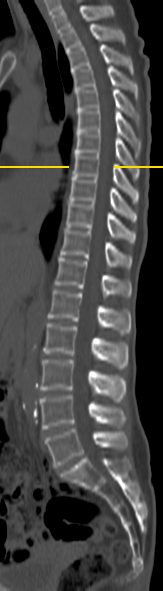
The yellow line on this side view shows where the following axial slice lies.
The line runs through the body of T8.
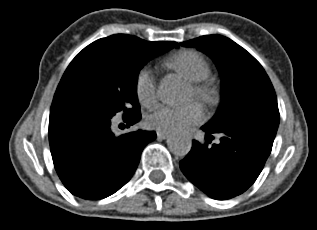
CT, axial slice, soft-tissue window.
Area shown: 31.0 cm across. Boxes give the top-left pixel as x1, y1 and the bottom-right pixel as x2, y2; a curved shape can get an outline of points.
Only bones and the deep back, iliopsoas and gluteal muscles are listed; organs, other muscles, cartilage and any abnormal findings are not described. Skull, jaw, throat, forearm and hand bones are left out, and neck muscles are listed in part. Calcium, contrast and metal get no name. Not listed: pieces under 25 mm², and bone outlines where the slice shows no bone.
| Structure | Location |
|---|---|
| part of T7 | x1=155 y1=195 x2=160 y2=207 |
| T8 | outline 155,144 168,151 172,165 169,174 173,181 188,188 188,197 169,187 158,191 146,186 127,195 143,177 143,151 |
| left rib 4 | x1=224 y1=30 x2=265 y2=66 |
| left rib 5 | x1=278 y1=99 x2=285 y2=120 |
| left rib 6 | x1=272 y1=136 x2=280 y2=157 |
| left rib 7 | x1=249 y1=168 x2=268 y2=195 |
| left rib 8 | x1=203 y1=198 x2=236 y2=207 and x1=186 y1=184 x2=192 y2=191 |
| right rib 4 | x1=66 y1=30 x2=105 y2=66 |
| right rib 5 | x1=41 y1=111 x2=48 y2=137 |
| right rib 6 | x1=44 y1=150 x2=52 y2=172 |
| right rib 7 | x1=56 y1=184 x2=77 y2=204 |
| right rib 8 | x1=100 y1=170 x2=141 y2=203 |
| sternum | x1=149 y1=30 x2=182 y2=40 |
| left scapula | x1=276 y1=147 x2=293 y2=171 |
| right scapula | x1=24 y1=141 x2=42 y2=173 |
| left paraspinal muscles | x1=163 y1=193 x2=199 y2=211 |
| right paraspinal muscles | x1=121 y1=193 x2=152 y2=209 |